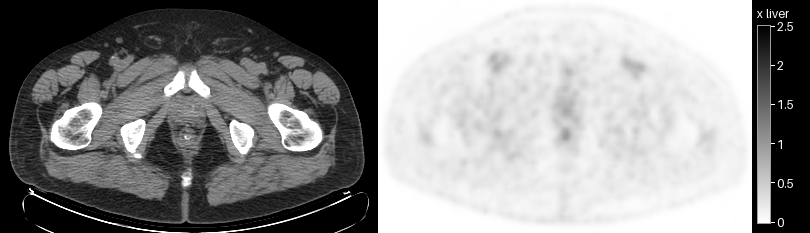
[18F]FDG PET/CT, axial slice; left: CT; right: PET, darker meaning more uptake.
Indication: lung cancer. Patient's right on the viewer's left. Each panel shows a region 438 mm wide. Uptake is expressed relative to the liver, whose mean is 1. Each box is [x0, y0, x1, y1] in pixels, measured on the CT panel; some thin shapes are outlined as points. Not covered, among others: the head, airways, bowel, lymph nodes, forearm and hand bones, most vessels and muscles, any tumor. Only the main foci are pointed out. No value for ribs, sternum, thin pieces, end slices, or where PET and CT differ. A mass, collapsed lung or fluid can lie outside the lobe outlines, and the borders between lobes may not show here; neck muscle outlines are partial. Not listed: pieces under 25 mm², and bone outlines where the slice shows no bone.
Pelvis.
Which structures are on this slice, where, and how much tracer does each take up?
Left gluteus maximus, [208, 151, 331, 204], about 0.2 x liver. Right gluteus maximus [46, 154, 165, 197]: about 0.2 x liver. The left iliopsoas muscle is at [276, 77, 294, 101], about 0.2 x liver. Right iliopsoas muscle [79, 76, 99, 98]: about 0.3 x liver. Left ischium [230, 120, 253, 154]: about 0.4 x liver. The left pubis is at [189, 70, 209, 98], about 0.3 x liver. The right ischium is at [121, 119, 144, 157], about 0.4 x liver. The right pubis is at [164, 71, 183, 96]. The coccyx or lowest sacrum is at [182, 174, 190, 185]. Left femur [268, 102, 321, 150]: about 0.2 x liver. The right femur is at [51, 102, 102, 149], about 0.2 x liver.